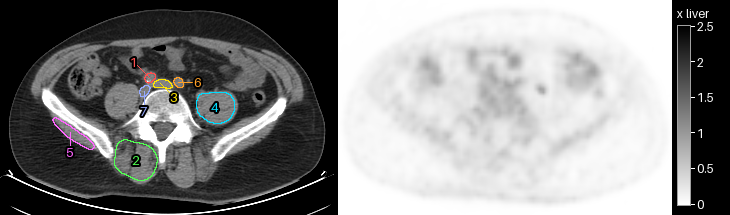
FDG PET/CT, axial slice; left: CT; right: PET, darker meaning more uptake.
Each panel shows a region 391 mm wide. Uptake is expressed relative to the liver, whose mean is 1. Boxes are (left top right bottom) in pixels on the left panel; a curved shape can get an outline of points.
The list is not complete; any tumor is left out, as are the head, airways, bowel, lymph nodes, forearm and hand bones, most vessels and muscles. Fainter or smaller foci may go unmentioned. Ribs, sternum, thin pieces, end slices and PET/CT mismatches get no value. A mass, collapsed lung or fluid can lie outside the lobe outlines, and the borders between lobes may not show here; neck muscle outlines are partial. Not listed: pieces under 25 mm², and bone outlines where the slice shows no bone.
Level of the iliac crests.
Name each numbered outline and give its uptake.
1: right common iliac artery
2: right paraspinal muscles, about 0.3 x liver
3: left common iliac vein
4: left psoas muscle, about 0.2 x liver
5: right gluteus medius, about 0.2 x liver
6: left common iliac artery
7: right common iliac vein
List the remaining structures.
Left paraspinal muscles: (168 147 211 185); about 0.2 x liver
Left gluteus medius: outline 268,127 271,130 264,139 244,149 234,150 239,144
Right psoas muscle: (105 84 138 117); about 0.3 x liver
Right iliopsoas muscle: (75 112 95 123)
Left iliac bone: outline 280,99 285,100 285,105 274,120 237,142 220,159 214,160 212,150 222,138 258,120; about 0.4 x liver
Right iliac bone: outline 44,90 49,91 72,115 104,133 112,148 112,155 109,158 104,156 86,134 52,111 43,101; about 0.4 x liver
Vertebra: (125 89 201 162); about 0.6 x liver